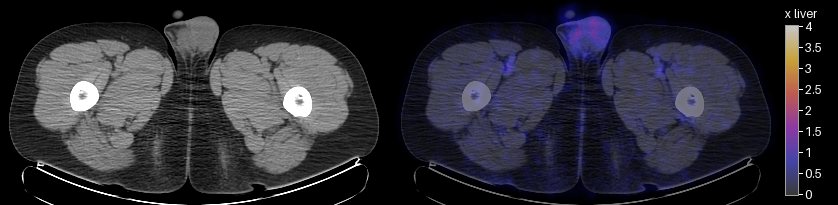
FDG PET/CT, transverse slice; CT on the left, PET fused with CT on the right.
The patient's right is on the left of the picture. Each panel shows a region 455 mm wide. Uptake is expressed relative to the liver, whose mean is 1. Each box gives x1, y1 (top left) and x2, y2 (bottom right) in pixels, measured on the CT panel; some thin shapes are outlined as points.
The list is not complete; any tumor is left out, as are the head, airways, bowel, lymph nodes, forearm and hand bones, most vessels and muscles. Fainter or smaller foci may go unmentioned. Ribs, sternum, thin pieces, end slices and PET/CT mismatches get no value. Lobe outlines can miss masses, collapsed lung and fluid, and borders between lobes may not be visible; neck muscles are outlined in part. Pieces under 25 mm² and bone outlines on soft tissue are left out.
Level of the upper thighs, below the pelvic bones.
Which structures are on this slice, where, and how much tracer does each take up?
| Structure | Location | Uptake |
|---|---|---|
| left gluteus maximus | x1=257 y1=126 x2=307 y2=169 | about 0.2 x liver |
| right gluteus maximus | x1=71 y1=124 x2=130 y2=168 | about 0.2 x liver |
| left femur | x1=283 y1=86 x2=311 y2=116 | about 0.2 x liver |
| right femur | x1=70 y1=81 x2=98 y2=111 | about 0.3 x liver |